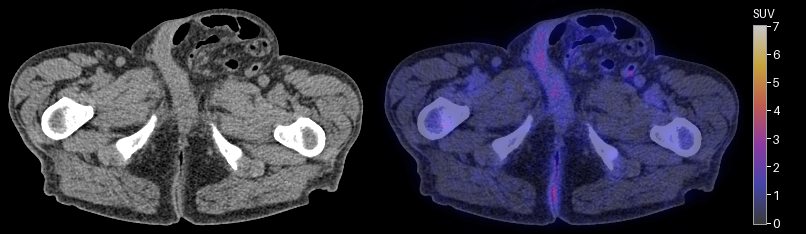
[18F]FDG PET/CT, transverse slice; left: CT; right: fused PET/CT.
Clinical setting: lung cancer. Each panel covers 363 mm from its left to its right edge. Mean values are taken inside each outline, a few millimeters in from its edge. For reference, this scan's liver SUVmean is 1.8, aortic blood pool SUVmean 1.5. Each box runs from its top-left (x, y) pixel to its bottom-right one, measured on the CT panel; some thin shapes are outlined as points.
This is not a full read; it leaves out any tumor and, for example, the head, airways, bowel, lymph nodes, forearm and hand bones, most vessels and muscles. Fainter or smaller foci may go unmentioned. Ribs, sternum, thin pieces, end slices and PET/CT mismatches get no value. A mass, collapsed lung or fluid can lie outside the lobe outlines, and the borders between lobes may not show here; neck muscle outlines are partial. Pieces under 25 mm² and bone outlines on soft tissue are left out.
The slice passes through the pelvis.
| Structure | Location | Uptake |
|---|---|---|
| left gluteus maximus | (199, 165) to (315, 212) | SUVmean about 0.5 |
| right gluteus maximus | (51, 151) to (155, 210) | SUVmean about 0.6 |
| right iliopsoas | (70, 90) to (78, 96) | - |
| left inferior pubic (ischiopubic) ramus and ischium | outline (212, 126) (228, 143) (239, 149) (241, 155) (236, 168) (220, 151) (213, 136) | SUVmean about 1.1 |
| right inferior pubic (ischiopubic) ramus and ischium | outline (152, 116) (155, 120) (147, 138) (128, 157) (124, 157) (116, 144) (140, 131) | SUVmean about 1.0 |
| left femur | (275, 117) to (324, 156) | SUVmean about 1.2 |
| right femur | (41, 97) to (92, 139) | SUVmean about 1.2 |